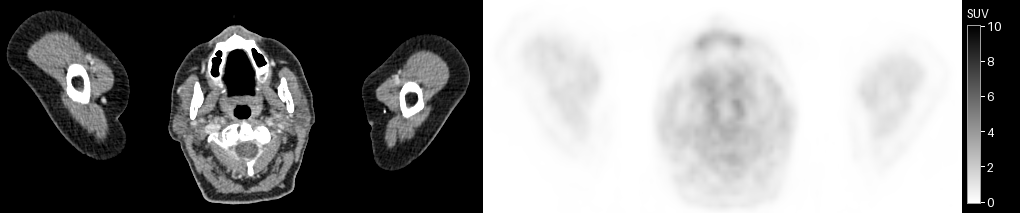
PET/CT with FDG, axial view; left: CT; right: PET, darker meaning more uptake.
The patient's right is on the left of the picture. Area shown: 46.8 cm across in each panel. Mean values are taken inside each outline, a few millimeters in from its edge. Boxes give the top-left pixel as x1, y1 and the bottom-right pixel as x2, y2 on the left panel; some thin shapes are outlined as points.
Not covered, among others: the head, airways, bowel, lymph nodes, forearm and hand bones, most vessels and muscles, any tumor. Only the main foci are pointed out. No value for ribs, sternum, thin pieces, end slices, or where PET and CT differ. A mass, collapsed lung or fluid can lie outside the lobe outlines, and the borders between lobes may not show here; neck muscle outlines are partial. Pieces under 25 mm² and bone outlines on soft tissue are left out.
Level of the upper cervical spine.
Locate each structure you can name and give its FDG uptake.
[{"structure": "left humerus", "location": "x1=399 y1=81 x2=423 y2=117", "uptake": "mean SUV 1.0"}, {"structure": "right humerus", "location": "x1=67 y1=64 x2=90 y2=104", "uptake": "mean SUV 1.0"}, {"structure": "cervical vertebrae (parts of two levels)", "location": "x1=222 y1=124 x2=238 y2=145 and x1=259 y1=126 x2=270 y2=142 and x1=240 y1=126 x2=253 y2=140 and x1=208 y1=133 x2=219 y2=143 and x1=248 y1=163 x2=253 y2=174"}]